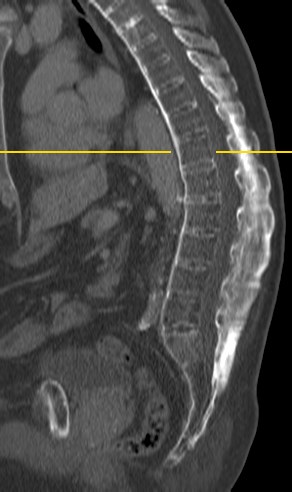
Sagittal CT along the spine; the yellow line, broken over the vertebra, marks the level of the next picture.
Level: T12.
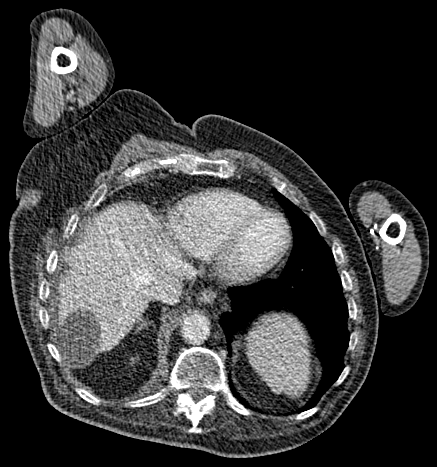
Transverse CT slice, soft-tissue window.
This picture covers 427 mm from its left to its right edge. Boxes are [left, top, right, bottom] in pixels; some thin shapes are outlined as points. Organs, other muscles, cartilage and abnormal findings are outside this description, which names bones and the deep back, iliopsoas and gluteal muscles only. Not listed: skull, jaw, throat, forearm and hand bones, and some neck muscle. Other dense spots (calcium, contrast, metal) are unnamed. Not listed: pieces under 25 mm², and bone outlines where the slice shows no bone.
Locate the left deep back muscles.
At [203, 410, 253, 440].
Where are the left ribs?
At [279, 183, 292, 198] and [310, 213, 324, 232] and [333, 242, 342, 261] and [342, 272, 352, 287] and [348, 301, 356, 318] and [350, 333, 356, 348] and [337, 367, 349, 383] and [225, 390, 248, 414] and [297, 409, 318, 418].
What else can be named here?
Left humerus: [379, 214, 406, 244]
Right humerus: [51, 47, 77, 74]
Sternum: [196, 161, 221, 172]
T12 vertebra: [171, 347, 224, 389] and [182, 396, 213, 431]
Right ribs: [125, 170, 135, 175] and [89, 185, 105, 204] and [65, 215, 78, 235] and [48, 252, 56, 269] and [40, 281, 47, 298] and [40, 310, 47, 324] and [48, 344, 58, 358] and [76, 389, 98, 403] and [129, 393, 161, 406]
Right deep back muscles: [139, 405, 185, 431]
Part of L1: [174, 395, 185, 414]